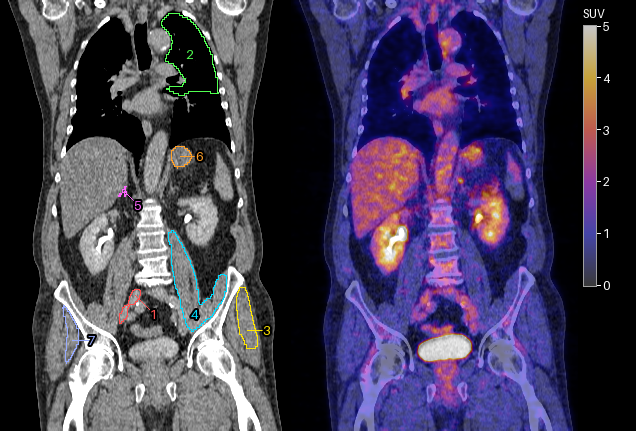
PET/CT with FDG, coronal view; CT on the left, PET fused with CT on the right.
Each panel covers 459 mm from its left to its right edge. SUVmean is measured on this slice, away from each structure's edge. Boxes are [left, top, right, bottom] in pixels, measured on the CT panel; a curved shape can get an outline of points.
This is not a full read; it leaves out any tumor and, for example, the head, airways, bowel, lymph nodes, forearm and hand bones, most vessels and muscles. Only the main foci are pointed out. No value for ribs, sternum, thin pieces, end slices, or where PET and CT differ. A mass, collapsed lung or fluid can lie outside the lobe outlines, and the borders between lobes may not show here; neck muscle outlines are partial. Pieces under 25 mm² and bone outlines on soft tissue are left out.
The plane lies in the middle of the trunk.
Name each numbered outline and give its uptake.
1: right iliac vein, SUVmean 2.4
2: left upper lobe, SUVmean 0.6
3: left gluteus medius, SUVmean 0.9
4: left iliopsoas, SUVmean 1.0
5: right adrenal gland
6: stomach, SUVmean 3.2
7: right gluteus minimus, SUVmean 0.9
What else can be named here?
Left adrenal gland: [168, 182, 177, 194]
Urinary bladder: [129, 339, 176, 361]; peak above SUV 5, the top of the scale
Left kidney: [178, 197, 217, 244]; SUVmean 3.4
Right kidney: [79, 210, 118, 273]; SUVmean 3.6
Liver: [60, 137, 126, 237]; SUVmean 2.7
Left lower lobe: [165, 90, 229, 147]; SUVmean 0.7
Right lower lobe: [66, 97, 143, 156]; SUVmean 0.6
Right middle lobe: [77, 86, 112, 106]; SUVmean 0.7
Right upper lobe: [76, 19, 130, 95]; SUVmean 0.5
Spleen: [213, 154, 232, 200]
Left atrium: [131, 90, 160, 113]; SUVmean 2.5
Aorta: [143, 131, 167, 192] and [149, 30, 170, 50]; SUVmean 2.4
Left iliac artery: [168, 294, 182, 318]; SUVmean 2.7
Right iliac artery: [135, 302, 144, 312] and [127, 313, 134, 319]
Left iliac vein: [147, 287, 165, 301]; SUVmean 2.0
Left external iliac vein: [178, 319, 185, 334]; SUVmean 2.3
Portal and splenic vein: [200, 186, 207, 192]
Pulmonary artery: [156, 64, 175, 76] and [114, 77, 137, 89]; SUVmean 2.1
Right gluteus medius: [46, 305, 64, 366]; SUVmean 0.9
Left gluteus minimus: [225, 304, 243, 353]; SUVmean 0.9
Right iliopsoas: outline 124,238 128,238 130,242 131,276 123,303 118,309 114,327 112,331 105,331 80,312 72,294 74,292 85,305 103,303 108,268 117,247; SUVmean 0.9
Left ilium and acetabulum: outline 229,266 232,266 242,275 243,280 226,307 226,314 220,328 222,346 221,348 210,346 202,349 199,353 196,351 191,356 190,366 187,366 187,349 193,335 213,316 225,297 225,292 227,291 227,268; SUVmean 1.0
Left inferior pubic (ischiopubic) ramus: [166, 382, 175, 400]; SUVmean 1.4
Right ilium and acetabulum: outline 63,279 66,281 69,295 80,314 98,328 109,332 115,339 120,350 121,364 123,365 121,370 119,370 118,362 115,359 112,361 104,353 89,353 85,348 84,335 79,329 76,320 69,309 61,301 58,301 54,295 60,281; SUVmean 1.0
Right inferior pubic (ischiopubic) ramus: [136, 384, 143, 402]; SUVmean 1.3
Left clavicle: [185, 0, 192, 3]
Right clavicle: [94, 0, 104, 6]
Left femur: outline 207,345 223,345 228,350 234,362 235,379 257,418 260,430 239,430 237,407 229,384 213,374 208,374 207,376 200,370 197,364 197,354 200,349; SUVmean 0.7
Right femur: [63, 349, 113, 430]; SUVmean 0.7
Left humerus: [216, 0, 244, 14]; SUVmean 0.7
Right humerus: [41, 0, 67, 20]; SUVmean 0.6
Left scapula: [201, 0, 206, 1]
Right scapula: [76, 0, 81, 6]
Vertebrae (parts of five levels): [146, 199, 151, 201] and [136, 206, 162, 226] and [138, 230, 165, 252] and [140, 255, 167, 276] and [138, 279, 160, 286]; SUVmean 2.3
Right ribs: [97, 17, 109, 27] and [81, 41, 87, 48] and [74, 62, 76, 68] and [71, 79, 75, 87] and [71, 96, 76, 100] and [70, 109, 75, 115] and [66, 126, 71, 134] and [60, 146, 64, 156] and [55, 172, 59, 181] and [52, 204, 56, 215]
Left ribs: [183, 11, 195, 20] and [202, 32, 209, 38] and [213, 56, 217, 63] and [216, 73, 221, 80] and [219, 88, 224, 95] and [221, 103, 226, 110] and [225, 118, 231, 126] and [230, 141, 233, 151] and [235, 169, 238, 177] and [238, 199, 242, 205]
On PET there is increased uptake at [184, 210, 190, 222], [195, 230, 202, 239] and [200, 212, 207, 218], in or next to the left kidney (highest among them: peak above SUV 5, the top of the scale). Increased uptake in or close to the right kidney lies at [88, 225, 115, 263]; peak above SUV 5, the top of the scale.